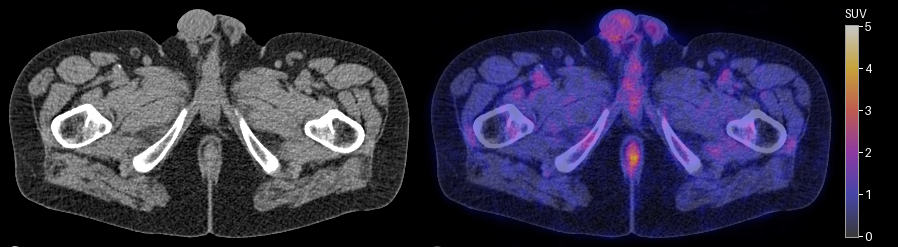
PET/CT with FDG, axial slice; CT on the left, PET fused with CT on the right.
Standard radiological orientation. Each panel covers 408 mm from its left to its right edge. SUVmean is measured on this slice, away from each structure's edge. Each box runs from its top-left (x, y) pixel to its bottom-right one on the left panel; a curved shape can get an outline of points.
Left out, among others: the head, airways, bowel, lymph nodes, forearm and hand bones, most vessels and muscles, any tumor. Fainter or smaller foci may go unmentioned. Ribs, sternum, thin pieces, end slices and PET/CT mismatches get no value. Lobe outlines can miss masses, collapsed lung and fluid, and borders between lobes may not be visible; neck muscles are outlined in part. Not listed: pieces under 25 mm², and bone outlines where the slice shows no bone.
The slice passes through the pelvis.
Structures:
Left gluteus maximus: (256, 163) to (365, 210); SUVmean 0.7
Right gluteus maximus: (47, 154) to (166, 207); SUVmean 0.7
Left iliopsoas: (319, 100) to (329, 110)
Right iliopsoas: (87, 91) to (101, 105)
Left inferior pubic (ischiopubic) ramus and ischium: outline (235, 111) (258, 142) (277, 160) (277, 168) (271, 173) (264, 170) (249, 150); SUVmean 1.3
Right inferior pubic (ischiopubic) ramus and ischium: outline (184, 108) (185, 119) (165, 154) (149, 170) (136, 170) (133, 158) (160, 140); SUVmean 1.3
Left femur: (305, 109) to (364, 153); SUVmean 0.8
Right femur: (51, 104) to (111, 148); SUVmean 0.9